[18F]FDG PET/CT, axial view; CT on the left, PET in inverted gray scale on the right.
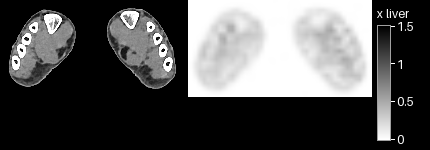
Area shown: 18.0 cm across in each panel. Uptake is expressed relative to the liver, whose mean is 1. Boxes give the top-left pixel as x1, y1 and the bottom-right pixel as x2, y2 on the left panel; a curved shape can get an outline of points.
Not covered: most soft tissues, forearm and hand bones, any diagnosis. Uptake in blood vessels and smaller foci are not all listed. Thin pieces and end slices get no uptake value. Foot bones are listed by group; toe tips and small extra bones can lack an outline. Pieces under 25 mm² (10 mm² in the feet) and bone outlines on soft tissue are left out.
The slice passes through the ankles or feet.
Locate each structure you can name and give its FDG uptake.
The left metatarsals are at outline 146,22 152,22 155,25 155,30 167,46 167,54 172,58 172,68 168,71 163,67 163,58 159,54 153,34 146,30 and x1=120 y1=11 x2=139 y2=28, about 0.1 x liver. Right metatarsals, outline 33,22 38,23 38,30 32,34 32,39 26,46 26,53 21,58 20,67 14,70 11,57 16,53 17,45 and x1=44 y1=12 x2=61 y2=33, about 0.2 x liver.